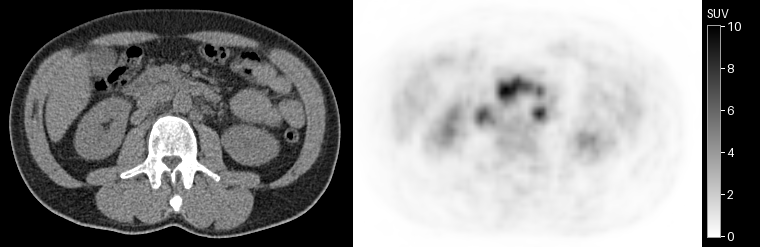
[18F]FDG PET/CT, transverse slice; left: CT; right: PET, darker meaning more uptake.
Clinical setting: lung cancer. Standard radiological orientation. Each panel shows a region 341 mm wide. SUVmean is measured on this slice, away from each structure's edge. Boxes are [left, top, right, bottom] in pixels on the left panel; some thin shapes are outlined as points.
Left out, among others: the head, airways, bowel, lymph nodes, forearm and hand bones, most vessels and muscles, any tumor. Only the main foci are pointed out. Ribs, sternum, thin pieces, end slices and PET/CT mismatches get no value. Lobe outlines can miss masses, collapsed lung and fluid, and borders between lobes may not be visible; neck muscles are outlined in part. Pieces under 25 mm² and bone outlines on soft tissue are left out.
Abdominal level.
Anatomy and uptake:
- Gallbladder: [89, 48, 115, 74]; mean SUV 1.5
- Left kidney: [222, 126, 278, 165]; mean SUV 2.3
- Right kidney: [74, 97, 130, 159]; mean SUV 2.9
- Liver: [45, 54, 90, 141]; mean SUV 1.8
- Pancreas: [162, 66, 175, 76]
- Aorta: [173, 91, 192, 111]
- IVC: [137, 92, 159, 110]
- Left paraspinal muscles: [183, 179, 249, 225]; mean SUV 0.7
- Right paraspinal muscles: [99, 179, 169, 221]; mean SUV 0.8
- Left psoas muscle: [197, 126, 224, 168]; mean SUV 1.1
- Right psoas muscle: [119, 126, 144, 164]; mean SUV 1.1
- Vertebrae (parts of two levels): [120, 117, 219, 187] and [171, 196, 180, 209]; mean SUV 2.2
Increased uptake in or close to the left kidney lies at [228, 137, 241, 144]; SUV up to 4.5 here. On PET there is increased uptake at [89, 109, 104, 139] and [122, 106, 142, 125], in or next to the right kidney (highest among them: SUV up to 7.2 here).
Further areas of uptake in the abdomen or pelvis: [143, 75, 191, 105] and [179, 106, 193, 121]; brightest of these: SUV up to 9.8 here.